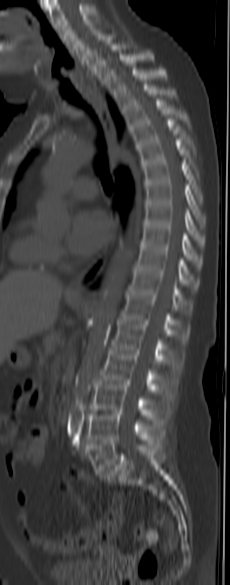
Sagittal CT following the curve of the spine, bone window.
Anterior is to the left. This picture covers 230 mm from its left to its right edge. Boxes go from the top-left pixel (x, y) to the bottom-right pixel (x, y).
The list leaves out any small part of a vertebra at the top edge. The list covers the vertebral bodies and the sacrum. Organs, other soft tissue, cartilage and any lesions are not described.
Vertebral bodies, top to bottom:
- C2: (46, 0) to (66, 29) (only partly shown)
- C3: (60, 25) to (71, 36)
- C4: (67, 38) to (78, 49)
- C5: (77, 45) to (88, 59)
- C6: (87, 55) to (100, 69)
- C7: (96, 64) to (109, 79)
- T1: (109, 79) to (122, 91)
- T2: (116, 93) to (134, 109)
- T3: (124, 108) to (145, 125)
- T4: (134, 125) to (155, 144)
- T5: (138, 145) to (162, 164)
- T6: (144, 165) to (168, 184)
- T7: (147, 185) to (171, 204)
- T8: (146, 205) to (171, 224)
- T9: (143, 230) to (169, 249)
- T10: (137, 250) to (167, 270)
- T11: (129, 275) to (161, 294)
- T12: (122, 300) to (153, 319)
- L1: (115, 324) to (145, 349)
- L2: (103, 355) to (135, 380)
- L3: (93, 384) to (126, 410)
- L4: (88, 415) to (119, 439)
- L5: (87, 440) to (115, 469)
- Sacrum and coccyx: (107, 450) to (190, 574)